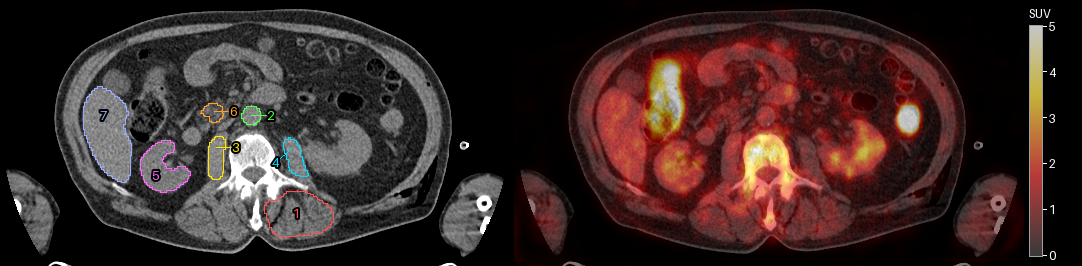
[18F]FDG PET/CT, transverse slice; left: CT; right: fused PET/CT.
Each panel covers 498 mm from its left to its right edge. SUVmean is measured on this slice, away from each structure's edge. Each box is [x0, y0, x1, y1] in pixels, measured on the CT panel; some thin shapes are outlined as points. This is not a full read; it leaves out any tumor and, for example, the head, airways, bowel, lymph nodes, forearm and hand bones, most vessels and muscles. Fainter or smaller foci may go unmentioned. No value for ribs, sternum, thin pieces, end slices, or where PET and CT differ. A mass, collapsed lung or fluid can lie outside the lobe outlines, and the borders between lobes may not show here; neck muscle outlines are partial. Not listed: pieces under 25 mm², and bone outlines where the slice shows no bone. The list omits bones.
Abdomen.
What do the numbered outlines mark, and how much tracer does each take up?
1: left deep back muscles, SUVmean 0.9
2: aorta, SUVmean 1.5
3: right psoas, SUVmean 1.3
4: left psoas, SUVmean 0.8
5: right kidney, SUVmean 2.0
6: pancreas
7: liver, SUVmean 1.7
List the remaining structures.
Gallbladder: [103, 71, 130, 93]; SUVmean 0.9
Left kidney: [304, 120, 371, 175]; SUVmean 2.4
Inferior vena cava: [220, 120, 230, 129]
Right deep back muscles: [181, 194, 248, 238]; SUVmean 1.1
There is also increased uptake at [384, 105, 404, 131] (peak above SUV 5, the top of the scale), outside the named organs. Uptake is also increased at [138, 63, 167, 122] and [137, 111, 145, 124] (brightest of these: peak above SUV 5, the top of the scale).